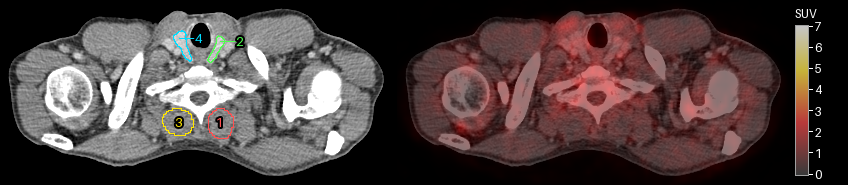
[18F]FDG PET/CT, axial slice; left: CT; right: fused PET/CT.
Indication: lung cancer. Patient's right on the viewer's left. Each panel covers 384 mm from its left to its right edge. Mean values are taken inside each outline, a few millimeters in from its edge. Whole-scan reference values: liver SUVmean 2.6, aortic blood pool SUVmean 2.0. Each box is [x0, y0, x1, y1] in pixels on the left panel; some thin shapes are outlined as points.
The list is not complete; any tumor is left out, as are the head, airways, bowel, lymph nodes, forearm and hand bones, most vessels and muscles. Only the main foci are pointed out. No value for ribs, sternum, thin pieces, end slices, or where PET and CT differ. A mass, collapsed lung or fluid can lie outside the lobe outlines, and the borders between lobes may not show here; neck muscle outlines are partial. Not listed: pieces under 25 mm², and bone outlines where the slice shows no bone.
Lower neck and top of the chest.
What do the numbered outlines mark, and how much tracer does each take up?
1: left paraspinal muscles, mean SUV 0.8
2: left lobe of the thyroid
3: right paraspinal muscles, mean SUV 0.8
4: right lobe of the thyroid
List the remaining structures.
Left clavicle: [248, 46, 268, 82]; mean SUV 0.7
Right clavicle: [107, 52, 143, 129]; mean SUV 0.9
Left humerus: [308, 69, 342, 102]; mean SUV 0.5
Right humerus: [45, 66, 92, 119]; mean SUV 0.6
Left scapula: [283, 89, 340, 121] and [325, 131, 343, 154]; mean SUV 1.1
Right scapula: [42, 133, 71, 149] and [102, 83, 112, 115]; mean SUV 0.7
Vertebrae (parts of two levels): [185, 65, 211, 76] and outline 211,81 217,87 236,91 236,95 231,100 214,104 202,114 201,121 187,106 160,100 160,94 179,90 185,84 201,87; mean SUV 1.7
Right rib: [146, 79, 180, 93]
Left rib: [221, 79, 255, 92]